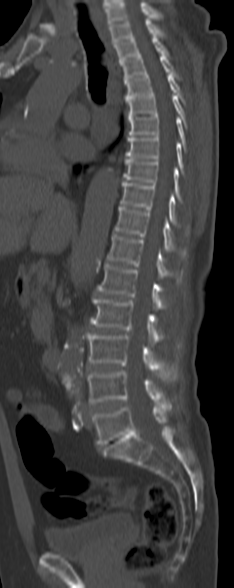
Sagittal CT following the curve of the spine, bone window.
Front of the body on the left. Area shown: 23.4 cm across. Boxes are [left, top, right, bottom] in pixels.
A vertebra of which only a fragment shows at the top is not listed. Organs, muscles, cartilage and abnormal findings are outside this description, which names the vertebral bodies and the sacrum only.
The T1 vertebra is at [107, 6, 126, 20]. T2: [110, 24, 131, 40]. The T3 vertebra is at [116, 42, 136, 58]. The T4 vertebra is at [123, 59, 144, 77]. T5 at [127, 77, 152, 98]. The T6 vertebra is at [130, 96, 155, 113]. T7: [130, 117, 158, 134]. T8 at [130, 138, 158, 158]. The T9 vertebra is at [127, 162, 158, 182]. T10: [123, 183, 153, 207]. T11 at [117, 210, 149, 233]. T12 at [109, 237, 142, 263]. L1 at [101, 267, 136, 293]. L2: [96, 300, 133, 329]. The L3 vertebra is at [90, 336, 128, 362]. L4: [89, 372, 126, 401]. The L5 vertebra is at [95, 408, 133, 443]. Sacrum and coccyx at [103, 426, 201, 578].